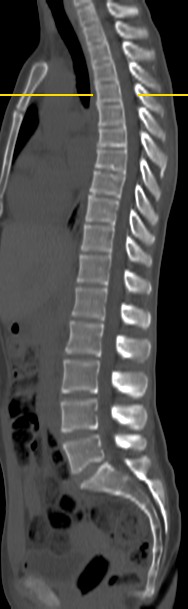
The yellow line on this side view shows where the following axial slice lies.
The line runs through the body of T5.
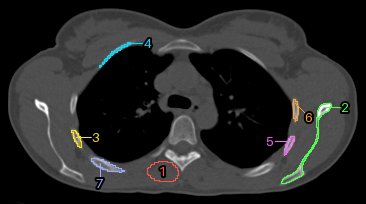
Axial CT, bone window.
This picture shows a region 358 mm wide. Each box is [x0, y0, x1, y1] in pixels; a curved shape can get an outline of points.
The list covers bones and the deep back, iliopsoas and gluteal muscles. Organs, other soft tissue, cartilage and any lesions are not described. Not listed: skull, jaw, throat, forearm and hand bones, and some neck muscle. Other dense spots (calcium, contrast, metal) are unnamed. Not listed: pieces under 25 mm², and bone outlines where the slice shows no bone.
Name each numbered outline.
1: right deep back muscles
2: left scapula
3: right 4th rib
4: right 2nd rib
5: left 4th rib
6: left 3rd rib
7: right 5th rib
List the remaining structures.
T5 vertebra: [168, 115, 197, 144] and [165, 150, 200, 169]
Left 2nd rib: [242, 50, 260, 63]
Left 5th rib: [244, 162, 272, 175]
Right 3rd rib: [70, 95, 76, 114]
Right 6th rib: [151, 142, 167, 157]
Sternum: [163, 38, 198, 50]
Right scapula: outline 35,99 43,101 48,107 49,133 54,148 69,168 82,175 83,180 80,181 61,172 62,163 48,138 47,118 36,107
Left deep back muscles: [187, 161, 218, 183]